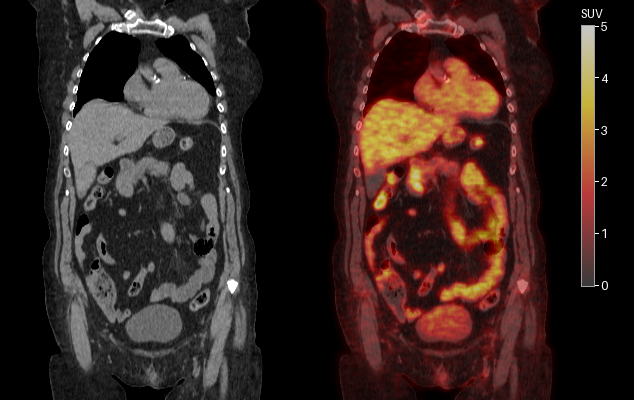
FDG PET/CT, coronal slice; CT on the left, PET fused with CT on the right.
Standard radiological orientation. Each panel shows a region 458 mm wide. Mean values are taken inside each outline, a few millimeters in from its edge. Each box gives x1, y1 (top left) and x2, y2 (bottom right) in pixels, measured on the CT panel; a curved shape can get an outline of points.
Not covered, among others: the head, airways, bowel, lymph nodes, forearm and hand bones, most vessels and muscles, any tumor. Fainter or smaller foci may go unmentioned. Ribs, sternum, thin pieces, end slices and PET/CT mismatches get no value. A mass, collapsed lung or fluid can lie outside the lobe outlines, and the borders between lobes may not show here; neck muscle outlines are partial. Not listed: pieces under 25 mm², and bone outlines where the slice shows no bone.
The plane lies in the front part of the trunk.
| Structure | Location | Uptake |
|---|---|---|
| urinary bladder | x1=126 y1=309 x2=180 y2=341 | peak SUV 3.0 in this picture |
| gallbladder | x1=81 y1=163 x2=93 y2=176 | - |
| liver | x1=70 y1=100 x2=167 y2=199 | SUVmean 3.0 |
| right lower lobe | x1=73 y1=105 x2=80 y2=115 | - |
| right middle lobe | x1=76 y1=75 x2=128 y2=104 | SUVmean 0.6 |
| left upper lobe | outline 175,35 184,37 191,50 198,54 203,61 207,73 212,77 214,94 211,94 200,81 187,73 176,60 159,50 158,39 170,39 | SUVmean 0.4 |
| right upper lobe | x1=82 y1=32 x2=138 y2=76 | SUVmean 0.4 |
| pancreas | x1=131 y1=156 x2=169 y2=180 | SUVmean 1.6 |
| stomach | x1=152 y1=126 x2=174 y2=148 and x1=121 y1=172 x2=130 y2=185 | SUVmean 2.2; within 1 cm of its outline or inside it: peak SUV 4.7 in this picture |
| myocardium | x1=166 y1=79 x2=209 y2=120 | SUVmean 2.4 |
| right atrium | x1=122 y1=72 x2=147 y2=108 | SUVmean 2.2 |
| left ventricle | x1=177 y1=86 x2=203 y2=115 | SUVmean 2.7 |
| right ventricle | x1=142 y1=67 x2=180 y2=118 | SUVmean 2.5 |
| aorta | x1=139 y1=67 x2=153 y2=81 | - |
| left femoral artery | x1=201 y1=340 x2=202 y2=346 | - |
| portal and splenic vein | x1=117 y1=135 x2=123 y2=141 | - |
| pulmonary artery | x1=154 y1=60 x2=174 y2=67 | - |
| left iliopsoas | x1=212 y1=302 x2=217 y2=338 | - |
| left ilium | x1=227 y1=281 x2=236 y2=292 | - |
| right clavicle | x1=125 y1=11 x2=134 y2=20 | - |
| sternum | x1=128 y1=18 x2=165 y2=34 | - |
| right ribs | x1=111 y1=25 x2=113 y2=29 and x1=95 y1=37 x2=100 y2=45 and x1=83 y1=54 x2=88 y2=60 and x1=77 y1=70 x2=81 y2=76 and x1=73 y1=86 x2=77 y2=94 and x1=70 y1=104 x2=74 y2=110 and x1=66 y1=121 x2=70 y2=129 and x1=64 y1=146 x2=67 y2=155 and x1=64 y1=168 x2=69 y2=174 | - |
| left ribs | x1=190 y1=44 x2=194 y2=50 and x1=202 y1=58 x2=206 y2=66 and x1=210 y1=72 x2=215 y2=80 and x1=216 y1=89 x2=220 y2=95 and x1=217 y1=104 x2=222 y2=111 and x1=221 y1=125 x2=224 y2=132 and x1=222 y1=146 x2=225 y2=155 and x1=220 y1=167 x2=224 y2=173 | - |